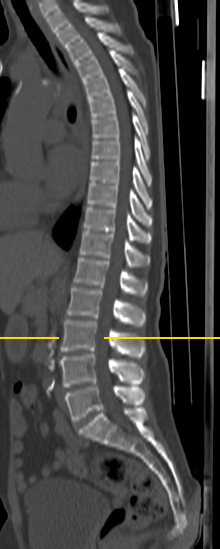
Sagittal CT along the spine; the yellow line, broken over the vertebra, marks the level of the next picture.
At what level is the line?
The line crosses the L3 vertebral body.
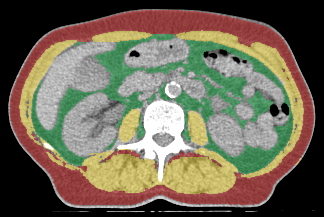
Axial CT, soft-tissue window, with three tissues tinted.
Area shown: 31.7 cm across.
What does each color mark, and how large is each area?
Red: subcutaneous fat, 112 cm²
Yellow: skeletal muscle, 100 cm²
Green: visceral fat, 81 cm²